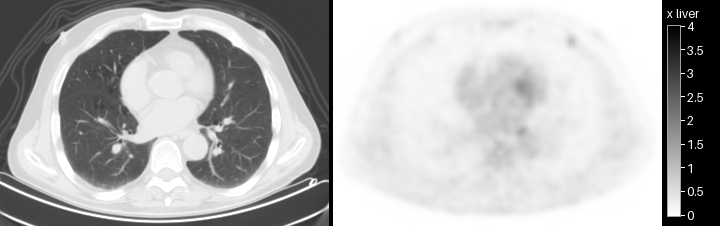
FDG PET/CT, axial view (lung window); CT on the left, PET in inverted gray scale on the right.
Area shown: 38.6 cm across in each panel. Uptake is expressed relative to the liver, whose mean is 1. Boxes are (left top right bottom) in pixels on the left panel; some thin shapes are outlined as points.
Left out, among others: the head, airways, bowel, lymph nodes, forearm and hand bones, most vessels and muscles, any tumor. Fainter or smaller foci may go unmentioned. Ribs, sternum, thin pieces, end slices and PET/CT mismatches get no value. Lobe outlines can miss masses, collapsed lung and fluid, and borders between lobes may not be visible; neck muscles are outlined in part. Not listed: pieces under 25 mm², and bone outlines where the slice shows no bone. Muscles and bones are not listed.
The slice passes through the chest.
The lower lobe of the left lung is at (186 93 272 188), about 0.3 x liver. Lower lobe of the right lung (59 93 155 189): about 0.3 x liver. Middle lobe of the right lung, (59 30 168 110), about 0.2 x liver. Upper lobe of the left lung (178 30 268 116): about 0.2 x liver. The upper lobe of the right lung is at (119 30 140 34). Heart muscle: (181 68 210 98). The left atrium is at (142 98 194 134), about 0.8 x liver. Right atrium, (119 61 148 110), about 0.8 x liver. Right ventricle, (156 49 194 77), about 0.7 x liver. Aorta (149 74 176 97) and (183 134 207 160): about 0.8 x liver.